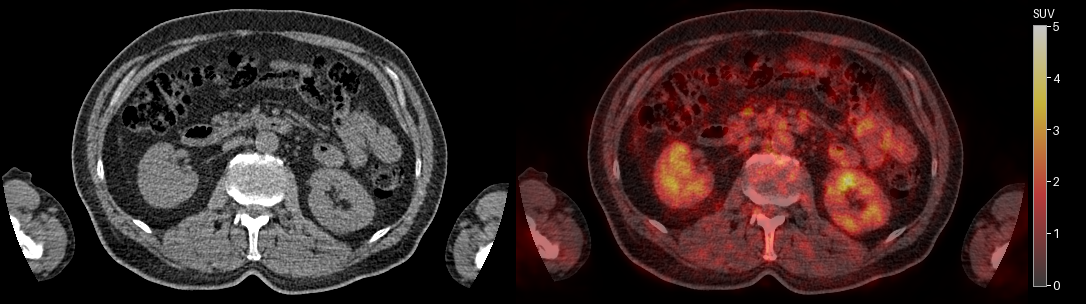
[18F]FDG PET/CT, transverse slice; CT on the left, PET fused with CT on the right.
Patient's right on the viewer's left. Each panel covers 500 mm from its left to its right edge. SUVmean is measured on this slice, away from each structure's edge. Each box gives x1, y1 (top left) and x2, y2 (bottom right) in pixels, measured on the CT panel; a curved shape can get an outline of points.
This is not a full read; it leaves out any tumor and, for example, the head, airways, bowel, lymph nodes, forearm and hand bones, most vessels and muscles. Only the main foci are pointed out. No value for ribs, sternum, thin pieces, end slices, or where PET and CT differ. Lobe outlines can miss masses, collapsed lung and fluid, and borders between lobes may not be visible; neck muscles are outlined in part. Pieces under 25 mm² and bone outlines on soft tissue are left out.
Abdomen.
Left kidney, x1=308 y1=169 x2=374 y2=232, SUVmean 2.2. Right kidney x1=138 y1=143 x2=197 y2=206: SUVmean 2.4. Pancreas, x1=212 y1=112 x2=250 y2=132, SUVmean 1.3. Aorta, x1=255 y1=132 x2=277 y2=152, SUVmean 1.7. Inferior vena cava: x1=223 y1=136 x2=242 y2=149. Left deep back muscles, x1=261 y1=226 x2=340 y2=274, SUVmean 0.8. Right deep back muscles x1=166 y1=224 x2=245 y2=268: SUVmean 0.9. Left psoas: x1=286 y1=183 x2=297 y2=211. Right psoas x1=209 y1=181 x2=225 y2=208: SUVmean 0.9. Vertebrae (parts of two levels): x1=231 y1=153 x2=274 y2=165 and x1=231 y1=190 x2=280 y2=205 and x1=241 y1=215 x2=268 y2=259 and x1=234 y1=215 x2=239 y2=223. The right ribs are at x1=98 y1=160 x2=102 y2=177 and x1=134 y1=220 x2=150 y2=231. Left ribs at x1=415 y1=158 x2=420 y2=174 and x1=371 y1=227 x2=390 y2=240.
On PET there is increased uptake at x1=329 y1=178 x2=334 y2=184, in or next to the left kidney (peak SUV 4.3 in this picture).